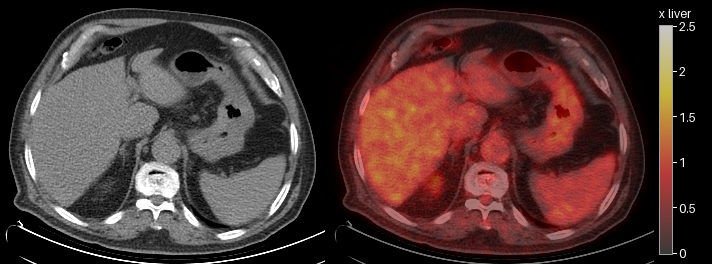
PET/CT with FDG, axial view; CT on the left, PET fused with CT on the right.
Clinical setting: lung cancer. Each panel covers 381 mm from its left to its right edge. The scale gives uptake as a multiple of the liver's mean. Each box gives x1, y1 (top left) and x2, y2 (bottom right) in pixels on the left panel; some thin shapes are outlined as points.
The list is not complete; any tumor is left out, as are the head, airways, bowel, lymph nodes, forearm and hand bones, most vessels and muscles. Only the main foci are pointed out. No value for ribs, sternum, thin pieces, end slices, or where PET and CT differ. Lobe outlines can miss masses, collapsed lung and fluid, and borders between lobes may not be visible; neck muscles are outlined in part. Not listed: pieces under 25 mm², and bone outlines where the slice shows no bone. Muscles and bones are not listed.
The slice passes through the abdomen.
Outlined structures:
Right adrenal gland: x1=119 y1=142 x2=126 y2=159
Liver: x1=31 y1=56 x2=158 y2=205 and x1=131 y1=49 x2=185 y2=104; here 1.0 times the whole liver's mean
Spleen: x1=200 y1=155 x2=285 y2=225; mean uptake 0.8 times the liver's
Stomach: x1=169 y1=50 x2=254 y2=161; mean uptake 0.7 times the liver's
Aorta: x1=151 y1=136 x2=180 y2=163; mean uptake 0.8 times the liver's
Inferior vena cava: x1=121 y1=123 x2=144 y2=139; mean uptake 0.9 times the liver's
Portal and splenic vein: x1=129 y1=94 x2=137 y2=102